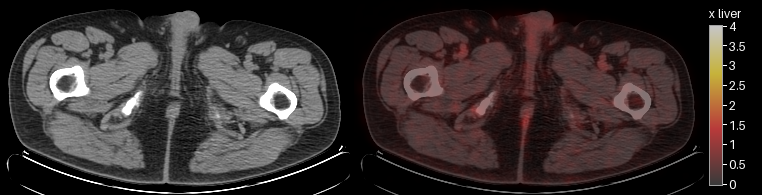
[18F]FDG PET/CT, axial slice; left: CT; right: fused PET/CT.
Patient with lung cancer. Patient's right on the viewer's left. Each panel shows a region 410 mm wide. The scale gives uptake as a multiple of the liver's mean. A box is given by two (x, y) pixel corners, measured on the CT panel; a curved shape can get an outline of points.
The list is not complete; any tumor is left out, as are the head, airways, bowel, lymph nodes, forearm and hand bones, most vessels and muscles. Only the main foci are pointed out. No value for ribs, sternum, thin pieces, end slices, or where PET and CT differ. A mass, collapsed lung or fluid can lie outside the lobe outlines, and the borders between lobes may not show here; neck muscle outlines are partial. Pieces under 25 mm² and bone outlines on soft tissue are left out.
The slice passes through the pelvis.
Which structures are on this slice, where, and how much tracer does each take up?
Outlined structures:
Left gluteus maximus: (194, 128)-(292, 170); mean uptake 0.3 times the liver's
Right gluteus maximus: (47, 114)-(140, 166); mean uptake 0.3 times the liver's
Right ischium: (122, 92)-(140, 114)
Left femur: (258, 83)-(296, 118); mean uptake 0.3 times the liver's
Right femur: (49, 65)-(89, 100); mean uptake 0.3 times the liver's